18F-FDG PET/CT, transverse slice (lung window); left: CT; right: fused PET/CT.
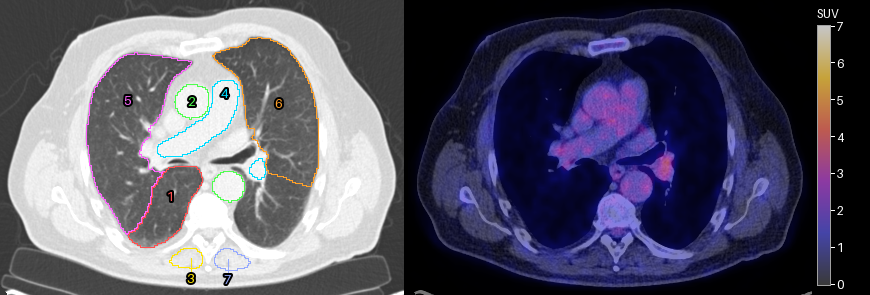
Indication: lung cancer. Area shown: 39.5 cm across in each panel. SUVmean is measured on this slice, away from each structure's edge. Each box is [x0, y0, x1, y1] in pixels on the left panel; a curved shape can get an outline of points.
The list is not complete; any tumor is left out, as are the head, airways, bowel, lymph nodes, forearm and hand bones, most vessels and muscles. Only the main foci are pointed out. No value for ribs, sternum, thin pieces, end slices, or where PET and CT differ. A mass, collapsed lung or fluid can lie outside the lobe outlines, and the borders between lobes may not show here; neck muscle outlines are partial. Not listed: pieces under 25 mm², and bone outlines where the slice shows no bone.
Chest.
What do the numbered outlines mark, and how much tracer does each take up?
1: right lower lobe, SUVmean 0.6
2: aorta, SUVmean 2.1
3: right deep back muscles, SUVmean 0.8
4: pulmonary artery, SUVmean 2.0
5: right upper lobe, SUVmean 0.5
6: left upper lobe, SUVmean 0.5
7: left deep back muscles, SUVmean 0.9
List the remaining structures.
Left lower lobe: [234, 169, 310, 247]; SUVmean 0.6
Left scapula: outline 352,178 357,178 360,182 357,190 343,199 337,215 330,222 321,228 317,228 319,224 327,222 334,216 344,194 345,186
Right scapula: outline 55,187 59,187 63,191 74,215 80,221 102,232 97,232 78,222 66,204 55,201 51,196
Sternum: [180, 37, 220, 55]
Vertebrae (parts of two levels): [189, 194, 228, 228] and [214, 234, 224, 242] and [194, 235, 202, 240] and [192, 240, 222, 262]
Right ribs: [81, 154, 88, 185] and [92, 200, 102, 216] and [163, 222, 193, 252] and [108, 229, 128, 253]
Left ribs: [320, 126, 325, 156] and [315, 175, 324, 194] and [303, 209, 316, 231] and outline 229,221 231,230 240,238 265,251 281,252 282,256 264,258 245,253 225,233 225,225